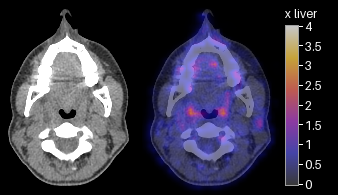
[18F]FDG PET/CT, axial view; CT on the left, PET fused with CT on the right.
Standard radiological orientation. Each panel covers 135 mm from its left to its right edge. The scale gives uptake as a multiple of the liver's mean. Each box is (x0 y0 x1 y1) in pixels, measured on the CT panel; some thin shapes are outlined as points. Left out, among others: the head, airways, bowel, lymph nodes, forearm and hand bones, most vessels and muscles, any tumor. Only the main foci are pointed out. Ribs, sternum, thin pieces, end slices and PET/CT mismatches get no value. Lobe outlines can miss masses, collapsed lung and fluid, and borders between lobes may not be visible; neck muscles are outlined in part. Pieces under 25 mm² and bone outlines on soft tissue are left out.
Level of the upper cervical spine.
Anatomy and uptake:
Cervical vertebrae (parts of two levels): (45 124 90 161) and (41 128 49 138) and (42 140 50 149)
There is a focus of increased uptake at the level of the upper neck, right of the midline, in front of the spine (up to 2.6 x liver), at (45 106 61 116). There is a focus of increased uptake at the level of the upper neck, left of the midline, in front of the spine (up to 2.6 x liver), at (75 107 85 116).